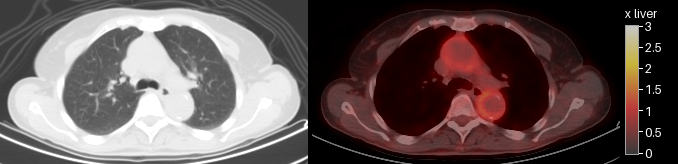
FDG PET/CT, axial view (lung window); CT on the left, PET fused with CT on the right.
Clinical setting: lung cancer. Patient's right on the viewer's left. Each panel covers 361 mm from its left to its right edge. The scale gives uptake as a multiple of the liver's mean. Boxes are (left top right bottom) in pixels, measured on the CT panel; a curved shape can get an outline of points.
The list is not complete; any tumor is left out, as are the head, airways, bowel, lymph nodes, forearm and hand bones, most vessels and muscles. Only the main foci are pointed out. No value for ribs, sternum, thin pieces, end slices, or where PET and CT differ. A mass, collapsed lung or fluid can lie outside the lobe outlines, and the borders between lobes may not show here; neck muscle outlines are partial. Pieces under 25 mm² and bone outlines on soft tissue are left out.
The slice passes through the chest.
Left lower lobe (183 103 235 130): mean uptake 0.3 times the liver's. Right lower lobe at outline 136,104 129,120 108,134 97,135 86,131 116,121. Left upper lobe (154 25 235 103): mean uptake 0.2 times the liver's. Right upper lobe, (63 26 143 130), mean uptake 0.2 times the liver's. The aorta is at (132 39 166 72) and (165 94 193 118), mean uptake 0.8 times the liver's. The pulmonary artery is at (173 79 179 86). Left deep back muscles (155 129 181 146): mean uptake 0.4 times the liver's. Right deep back muscles (122 131 147 145): mean uptake 0.3 times the liver's. The left scapula is at outline 263,98 270,100 270,104 259,109 250,122 233,130 224,140 222,140 231,129 245,124 253,117. Right scapula: (30 102 76 140). Sternum at (139 18 164 30). The vertebra is at (137 95 161 116) and outline 159,122 165,122 166,124 162,126 150,140 149,136 141,128 136,126 136,123 138,123 147,127 152,127. The right ribs are at (90 30 104 43) and (58 78 63 98) and (62 113 75 130) and (119 114 138 131) and (86 136 102 144). Left ribs: (203 30 221 51) and (236 91 241 107) and (164 116 174 122) and (222 119 232 131) and (193 130 210 139).